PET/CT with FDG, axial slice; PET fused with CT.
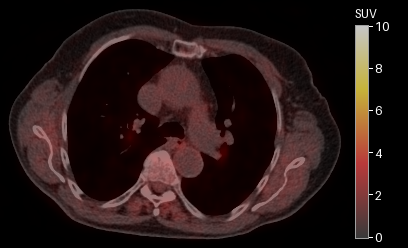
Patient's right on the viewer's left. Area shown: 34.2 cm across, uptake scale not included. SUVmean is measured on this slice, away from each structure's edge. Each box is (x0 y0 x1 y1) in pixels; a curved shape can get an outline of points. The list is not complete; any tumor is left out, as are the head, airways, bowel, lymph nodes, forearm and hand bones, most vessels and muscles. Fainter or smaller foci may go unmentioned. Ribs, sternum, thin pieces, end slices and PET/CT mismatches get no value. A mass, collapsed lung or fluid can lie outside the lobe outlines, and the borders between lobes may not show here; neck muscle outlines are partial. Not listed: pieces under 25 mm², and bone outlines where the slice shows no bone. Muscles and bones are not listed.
Chest.
| Structure | Location | Uptake |
|---|---|---|
| left lower lobe | (182 172 242 214) | SUVmean about 0.5 |
| right lower lobe | (109 172 139 197) | - |
| left upper lobe | (203 55 276 199) | SUVmean about 0.4 |
| right upper lobe | (68 40 171 199) | SUVmean about 0.4 |
| aorta | (160 66 199 105) and (174 146 202 177) | SUVmean about 1.1 |
| pulmonary artery | (191 114 215 153) | SUVmean about 1.0 |